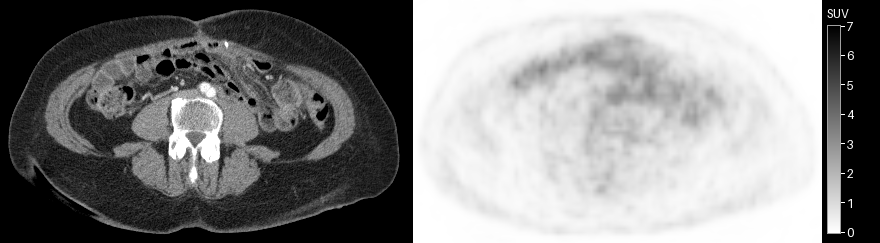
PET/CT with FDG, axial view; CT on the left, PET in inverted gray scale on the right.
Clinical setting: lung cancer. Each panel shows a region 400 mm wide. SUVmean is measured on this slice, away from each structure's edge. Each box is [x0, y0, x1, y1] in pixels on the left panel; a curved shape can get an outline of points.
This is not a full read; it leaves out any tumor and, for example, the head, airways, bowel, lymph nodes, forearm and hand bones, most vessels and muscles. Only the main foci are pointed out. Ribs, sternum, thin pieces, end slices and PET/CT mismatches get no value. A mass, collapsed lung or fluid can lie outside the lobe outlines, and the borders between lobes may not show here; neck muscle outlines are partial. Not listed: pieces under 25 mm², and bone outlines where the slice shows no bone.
The slice passes through the abdomen.
Outlined structures:
- Left common iliac artery: [208, 88, 215, 96]
- Right common iliac artery: [199, 83, 209, 91]
- Left deep back muscles: [200, 152, 256, 196]; SUVmean 0.8
- Right deep back muscles: [133, 151, 187, 193]; SUVmean 0.9
- Left psoas: [222, 102, 256, 141]; SUVmean 1.1
- Right psoas: [134, 99, 167, 138]; SUVmean 1.0
- Vertebrae (parts of two levels): [168, 99, 221, 161] and [177, 146, 184, 156] and [202, 146, 209, 161]; SUVmean 1.7